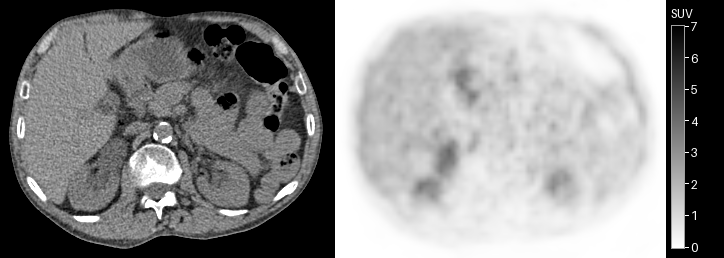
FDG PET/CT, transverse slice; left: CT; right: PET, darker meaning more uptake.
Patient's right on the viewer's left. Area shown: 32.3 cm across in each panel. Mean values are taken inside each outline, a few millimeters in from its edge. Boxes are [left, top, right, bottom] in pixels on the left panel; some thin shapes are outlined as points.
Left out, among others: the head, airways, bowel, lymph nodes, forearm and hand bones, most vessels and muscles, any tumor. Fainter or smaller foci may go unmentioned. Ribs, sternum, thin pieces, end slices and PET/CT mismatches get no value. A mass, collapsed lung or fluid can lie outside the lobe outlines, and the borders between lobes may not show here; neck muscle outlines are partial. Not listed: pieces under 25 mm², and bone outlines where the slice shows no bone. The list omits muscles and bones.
Abdomen.
[{"structure": "gallbladder", "location": "[101, 93, 117, 107]"}, {"structure": "left kidney", "location": "[197, 162, 249, 206]", "uptake": "mean SUV 1.8, similar to the liver"}, {"structure": "right kidney", "location": "[69, 165, 117, 209]", "uptake": "mean SUV 2.3, above the liver"}, {"structure": "liver", "location": "[24, 22, 146, 203]", "uptake": "mean SUV 1.8"}, {"structure": "pancreas", "location": "[147, 82, 186, 115]", "uptake": "mean SUV 1.5, below the liver"}, {"structure": "stomach with its contents", "location": "[121, 33, 191, 81]", "uptake": "mean SUV 1.3, below the liver"}, {"structure": "aorta", "location": "[153, 122, 172, 140]", "uptake": "mean SUV 1.2, below the liver"}, {"structure": "IVC", "location": "[126, 121, 145, 133]"}]